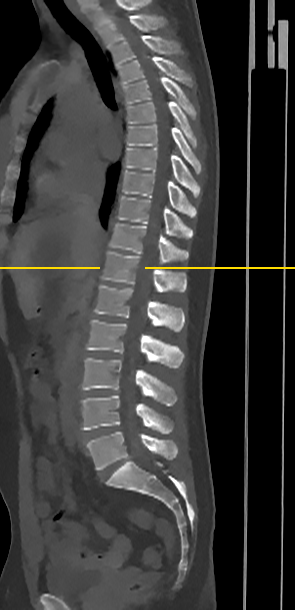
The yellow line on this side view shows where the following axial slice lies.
The line runs through the body of T12.
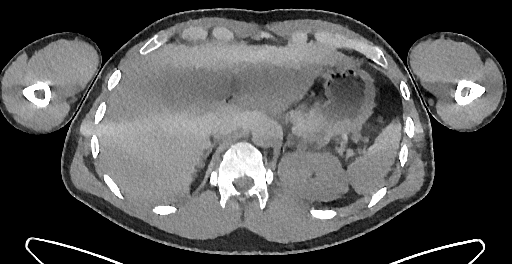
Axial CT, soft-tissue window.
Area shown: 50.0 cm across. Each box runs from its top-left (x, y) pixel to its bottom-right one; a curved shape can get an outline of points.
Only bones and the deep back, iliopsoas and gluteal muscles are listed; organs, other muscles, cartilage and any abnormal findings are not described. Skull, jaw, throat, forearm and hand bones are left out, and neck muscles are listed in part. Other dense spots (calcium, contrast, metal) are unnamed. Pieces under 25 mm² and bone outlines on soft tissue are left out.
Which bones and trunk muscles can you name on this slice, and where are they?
T12: (218, 143) to (268, 208). Left rib 6 at (374, 50) to (385, 64). Left rib 7 at (400, 81) to (408, 98). Left rib 8: (406, 118) to (413, 135). Left rib 9 at (400, 145) to (407, 164). Left rib 10 at (369, 187) to (385, 206). Left rib 11: (311, 210) to (336, 218). The left rib 12 is at (266, 171) to (272, 184). Right rib 6 at (140, 36) to (160, 54). Right rib 7: (109, 70) to (120, 89). Right rib 8: (95, 102) to (105, 121). The right rib 9 is at (92, 136) to (97, 157). The right rib 10 is at (104, 175) to (122, 197). The right rib 11 is at (153, 206) to (175, 214). The right rib 12 is at (210, 172) to (217, 185). The left humerus is at (454, 80) to (484, 103). Right humerus at (23, 81) to (49, 106). Left paraspinal muscles at (248, 199) to (320, 238). Right paraspinal muscles: (166, 196) to (237, 235).